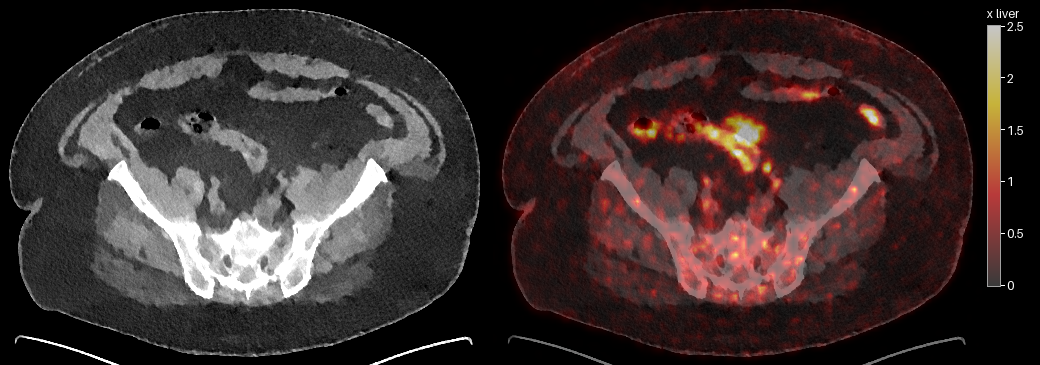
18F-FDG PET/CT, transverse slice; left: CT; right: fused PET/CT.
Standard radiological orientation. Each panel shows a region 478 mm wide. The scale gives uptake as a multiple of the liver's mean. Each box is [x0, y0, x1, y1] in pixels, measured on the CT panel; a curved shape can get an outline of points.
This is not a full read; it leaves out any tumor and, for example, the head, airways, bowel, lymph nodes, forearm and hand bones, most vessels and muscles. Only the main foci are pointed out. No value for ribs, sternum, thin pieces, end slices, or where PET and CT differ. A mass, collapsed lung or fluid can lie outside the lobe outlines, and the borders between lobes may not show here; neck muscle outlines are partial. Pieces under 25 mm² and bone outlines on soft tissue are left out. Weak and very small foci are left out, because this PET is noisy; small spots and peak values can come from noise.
The slice passes through the pelvis.
Anatomy and uptake:
Left iliac artery: [281, 178, 288, 186]
Right iliac artery: [210, 177, 219, 186]
Left iliac vein: [255, 195, 282, 216]
Right iliac vein: [207, 187, 217, 205]
Left deep back muscles: [257, 286, 277, 302]; mean uptake 0.8 times the liver's
Right deep back muscles: [217, 286, 243, 302]; mean uptake 0.8 times the liver's
Left gluteus maximus: [309, 257, 374, 297]; mean uptake 0.2 times the liver's
Right gluteus maximus: [92, 249, 188, 303]; mean uptake 0.2 times the liver's
Left gluteus medius: [317, 189, 389, 270]; mean uptake 0.3 times the liver's
Right gluteus medius: [96, 201, 179, 271]; mean uptake 0.3 times the liver's
Right gluteus minimus: outline 113,186 119,187 148,222 124,210 113,196
Left iliopsoas: [287, 154, 365, 219]; mean uptake 0.2 times the liver's
Right iliopsoas: [133, 163, 202, 222]; mean uptake 0.2 times the liver's
Left ilium: outline 370,159 381,166 386,182 377,184 361,204 337,218 321,234 310,262 310,278 296,293 284,296 281,276 297,247 297,226 313,225 326,219 349,199; mean uptake 0.5 times the liver's
Right ilium: outline 121,160 144,196 170,222 194,229 195,253 212,282 209,298 202,298 185,282 181,259 170,236 142,212 120,182 107,178 113,166; mean uptake 0.5 times the liver's
Sacrum: [195, 219, 296, 298]; mean uptake 0.7 times the liver's
There is increased uptake outside the named organs at [372, 110, 383, 122] (peak above 2.5 times the liver's mean, the top of the scale). Uptake is also increased at [240, 121, 265, 145], [239, 150, 248, 155] and [218, 130, 224, 137] (highest among them: peak above 2.5 times the liver's mean, the top of the scale).